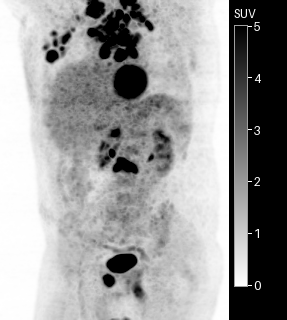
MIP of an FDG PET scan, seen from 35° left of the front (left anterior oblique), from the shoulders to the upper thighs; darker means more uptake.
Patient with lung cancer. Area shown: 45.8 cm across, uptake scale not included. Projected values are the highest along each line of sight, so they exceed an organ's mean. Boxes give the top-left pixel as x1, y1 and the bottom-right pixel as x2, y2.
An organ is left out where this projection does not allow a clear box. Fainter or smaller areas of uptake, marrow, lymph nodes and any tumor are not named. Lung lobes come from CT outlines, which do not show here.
Heart x1=75 y1=55 x2=150 y2=104: peak above SUV 5, the top of the scale. The liver is at x1=41 y1=64 x2=131 y2=164, projected value about SUV 2.4. Spleen x1=139 y1=92 x2=187 y2=137: projected value about SUV 2.3. The right kidney is at x1=88 y1=115 x2=127 y2=174, peak above SUV 5, the top of the scale. Left kidney, x1=138 y1=125 x2=177 y2=177, peak above SUV 5, the top of the scale. Urinary bladder x1=102 y1=247 x2=139 y2=273: peak above SUV 5, the top of the scale.
Increased uptake in the chest covers x1=85 y1=0 x2=155 y2=60 (peak above SUV 5, the top of the scale). A focus of increased uptake lies over the spine, at x1=112 y1=157 x2=139 y2=174; peak above SUV 5, the top of the scale. There is a focus of increased uptake over the right hip bone (peak above SUV 5, the top of the scale), at x1=101 y1=272 x2=115 y2=287. Focal uptake in the chest, right of the midline, at x1=45 y1=49 x2=59 y2=63: peak above SUV 5, the top of the scale. Focal uptake in the chest, right of the midline, at x1=58 y1=29 x2=72 y2=45: peak above SUV 5, the top of the scale. There is a focus of increased uptake in the chest, right of the midline (peak above SUV 5, the top of the scale), at x1=50 y1=29 x2=59 y2=48.
Further areas of uptake project over the abdomen or pelvis at x1=133 y1=284 x2=142 y2=296; peak SUV 4.9 in this picture.